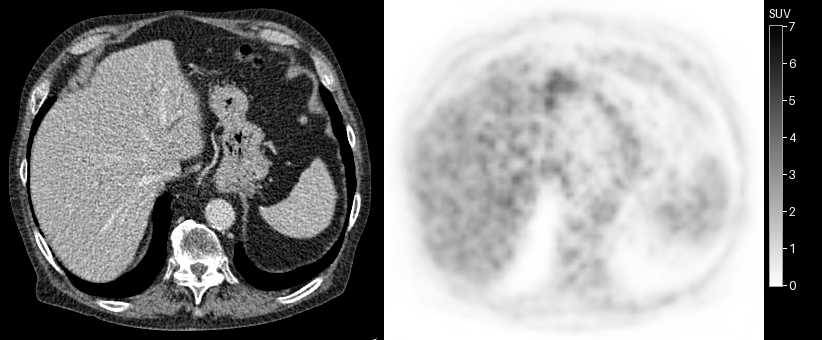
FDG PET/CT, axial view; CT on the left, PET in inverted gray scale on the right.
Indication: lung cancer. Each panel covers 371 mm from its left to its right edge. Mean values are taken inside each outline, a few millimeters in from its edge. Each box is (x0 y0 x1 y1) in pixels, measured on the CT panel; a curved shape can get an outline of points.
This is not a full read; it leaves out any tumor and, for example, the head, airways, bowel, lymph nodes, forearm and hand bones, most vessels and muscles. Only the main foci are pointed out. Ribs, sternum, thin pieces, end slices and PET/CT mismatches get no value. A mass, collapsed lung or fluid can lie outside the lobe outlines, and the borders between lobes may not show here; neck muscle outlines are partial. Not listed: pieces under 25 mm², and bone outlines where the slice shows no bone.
Level of the lung bases and upper abdomen.
[{"structure": "liver", "location": "(30 40 205 281)", "uptake": "SUVmean 2.1"}, {"structure": "left lower lobe", "location": "outline 343,231 332,261 299,284 272,290 256,287 247,281 235,264 235,246 240,243 246,258 261,271 272,274 294,271 322,259 and outline 320,88 329,92 339,111 351,151 356,185 349,211 346,166 340,140 333,133 332,120", "uptake": "SUVmean 0.1"}, {"structure": "right lower lobe", "location": "outline 164,195 171,195 168,205 171,218 166,229 165,259 152,281 143,290 128,296 93,295 76,287 67,272 86,282 109,283 140,265 152,244 156,200 and (27 97 54 158)", "uptake": "SUVmean 0.2"}, {"structure": "spleen", "location": "(261 159 336 236)", "uptake": "SUVmean 1.7"}, {"structure": "stomach", "location": "(210 86 268 191)", "uptake": "SUVmean 1.6"}, {"structure": "aorta", "location": "(204 199 234 230)", "uptake": "SUVmean 2.0"}, {"structure": "inferior vena cava", "location": "(156 166 179 181)", "uptake": "SUVmean 2.4"}, {"structure": "left deep back muscles", "location": "(204 289 266 315)", "uptake": "SUVmean 1.0"}, {"structure": "right deep back muscles", "location": "(136 288 189 315)", "uptake": "SUVmean 0.7"}, {"structure": "vertebrae (parts of two levels)", "location": "(172 222 222 279) and outline 175,277 191,279 196,283 223,278 219,284 207,287 202,292 199,302 196,302 192,289 188,285 176,284", "uptake": "SUVmean 1.4"}, {"structure": "right ribs", "location": "(32 85 48 113) and (21 160 26 185) and (35 232 62 273) and (165 259 174 277) and (99 302 131 310)"}, {"structure": "left ribs", "location": "(347 126 354 147) and (347 194 359 230) and (222 260 235 281) and outline 317,279 320,279 319,284 306,295 291,302 278,301 280,297 289,296"}]